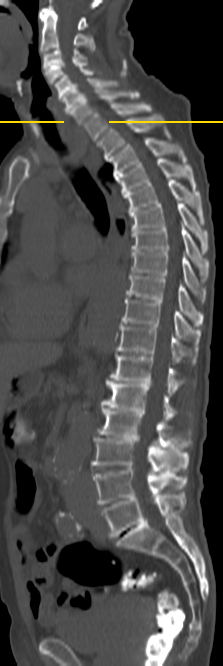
The yellow line on this side view shows where the following axial slice lies.
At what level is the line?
Level: T1.
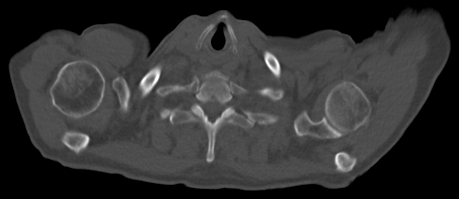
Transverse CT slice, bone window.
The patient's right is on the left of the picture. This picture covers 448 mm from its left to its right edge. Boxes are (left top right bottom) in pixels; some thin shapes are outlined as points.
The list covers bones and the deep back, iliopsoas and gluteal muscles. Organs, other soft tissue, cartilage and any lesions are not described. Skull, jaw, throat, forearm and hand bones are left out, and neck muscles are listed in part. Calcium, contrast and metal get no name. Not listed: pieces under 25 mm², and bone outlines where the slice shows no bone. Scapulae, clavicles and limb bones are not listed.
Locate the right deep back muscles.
At (174 124 204 157).
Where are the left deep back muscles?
At (217 125 247 158).
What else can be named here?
Left 1st rib: (259 88 283 100) and (232 84 242 91)
Right 2nd rib: (161 109 179 117)
Part of T2: outline 196,104 211,124 230,107 252,122 252,127 245,129 225,118 213,136 213,158 208,161 208,133 201,117 191,110 and (170 110 196 123)
Left 2nd rib: (244 112 276 123)
Part of C7: (204 70 227 80)
Right 1st rib: (157 80 197 95)
T1 vertebra: (196 82 232 103)